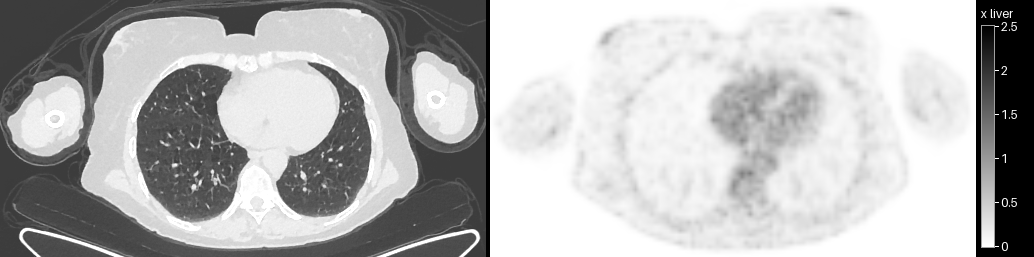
FDG PET/CT, axial view (lung window); CT on the left, PET in inverted gray scale on the right.
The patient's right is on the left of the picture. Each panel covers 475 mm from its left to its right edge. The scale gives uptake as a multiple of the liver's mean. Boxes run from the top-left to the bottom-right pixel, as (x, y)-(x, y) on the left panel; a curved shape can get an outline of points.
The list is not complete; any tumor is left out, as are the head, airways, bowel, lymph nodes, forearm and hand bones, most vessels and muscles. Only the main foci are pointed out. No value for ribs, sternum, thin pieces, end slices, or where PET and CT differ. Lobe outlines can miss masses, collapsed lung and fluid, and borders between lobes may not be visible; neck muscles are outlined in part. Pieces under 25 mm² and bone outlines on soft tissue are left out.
Thoracic level.
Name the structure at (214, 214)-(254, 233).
Right deep back muscles, mean uptake 0.2 times the liver's.
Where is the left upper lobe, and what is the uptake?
Outline (312, 62) (332, 67) (357, 87) (363, 98) (363, 117) (332, 129) (338, 118) (341, 96) (335, 82); mean uptake 0.1 times the liver's.
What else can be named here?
Left lower lobe: (276, 116)-(371, 217); mean uptake 0.2 times the liver's
Right ventricle: (240, 68)-(307, 113); mean uptake 0.8 times the liver's
Left ventricle: (272, 82)-(328, 142); mean uptake 0.8 times the liver's
Right middle lobe: (137, 64)-(229, 128); mean uptake 0.1 times the liver's
Aorta: (263, 148)-(286, 174); mean uptake 0.8 times the liver's
Vertebrae (parts of two levels): (239, 165)-(274, 209) and (252, 213)-(265, 223); mean uptake 0.8 times the liver's
Myocardium: outline (308, 74) (325, 77) (330, 82) (336, 100) (336, 116) (321, 141) (310, 149) (300, 150) (292, 147) (291, 142) (311, 139) (328, 118) (329, 99) (325, 86) (317, 81) (305, 82) (287, 104) (273, 114) (271, 121) (268, 110) (283, 91); mean uptake 0.5 times the liver's
Sternum: (242, 63)-(255, 70)
Left humerus: (427, 90)-(446, 108); mean uptake 0.2 times the liver's
Right humerus: (44, 109)-(63, 128); mean uptake 0.2 times the liver's
Left atrium: (249, 123)-(288, 144); mean uptake 0.7 times the liver's
Left ribs: (312, 54)-(334, 67) and (360, 86)-(370, 104) and (369, 120)-(376, 141) and (368, 159)-(373, 182) and (272, 193)-(302, 219) and (323, 202)-(358, 224)
Left deep back muscles: (263, 213)-(308, 233); mean uptake 0.3 times the liver's
Right atrium: (217, 93)-(264, 138); mean uptake 0.8 times the liver's
Right lower lobe: (137, 118)-(248, 221); mean uptake 0.1 times the liver's
Right ribs: (160, 59)-(184, 78) and (132, 103)-(140, 122) and (129, 137)-(136, 158) and (138, 173)-(148, 198) and (220, 194)-(241, 220) and (169, 217)-(201, 230)